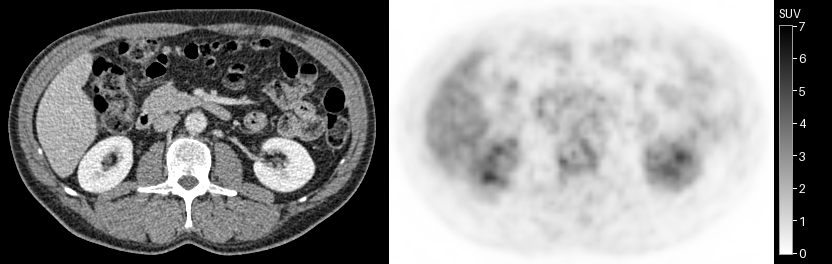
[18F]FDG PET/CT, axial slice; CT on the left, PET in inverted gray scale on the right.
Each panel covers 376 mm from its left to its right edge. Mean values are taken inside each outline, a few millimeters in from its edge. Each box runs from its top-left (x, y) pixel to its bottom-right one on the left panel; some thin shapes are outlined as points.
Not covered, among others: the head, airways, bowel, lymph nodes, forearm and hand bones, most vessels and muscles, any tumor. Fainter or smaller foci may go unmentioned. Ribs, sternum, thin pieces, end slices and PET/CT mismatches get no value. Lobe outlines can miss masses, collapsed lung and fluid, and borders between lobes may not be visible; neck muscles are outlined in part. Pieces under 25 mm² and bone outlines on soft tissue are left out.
Abdomen.
| Structure | Location | Uptake |
|---|---|---|
| left kidney | (254, 138) to (314, 191) | mean SUV 3.1 |
| right kidney | (78, 136) to (133, 192) | mean SUV 3.3 |
| liver | (37, 53) to (96, 177) | mean SUV 2.7 |
| pancreas | (145, 84) to (191, 111) | mean SUV 2.1 |
| aorta | (185, 110) to (207, 132) | mean SUV 2.0 |
| IVC | (154, 113) to (179, 131) | mean SUV 1.9 |
| left paraspinal muscles | (195, 195) to (274, 238) | mean SUV 0.7 |
| right paraspinal muscles | (97, 196) to (184, 240) | mean SUV 0.8 |
| left psoas muscle | (214, 144) to (240, 183) | mean SUV 0.9 |
| right psoas muscle | (137, 144) to (162, 181) | mean SUV 0.8 |
| vertebra | outline (183, 138) (194, 139) (207, 147) (210, 153) (207, 180) (236, 193) (228, 195) (208, 189) (195, 195) (190, 202) (190, 226) (186, 226) (188, 212) (182, 195) (138, 189) (164, 184) (168, 180) (166, 158) (169, 147) (172, 142) | mean SUV 2.6 |
| right rib | (64, 187) to (76, 194) | - |
On PET there is increased uptake at (287, 153) to (295, 161), in or next to the left kidney (SUV up to 5.2 here). On PET there is increased uptake at (95, 172) to (106, 181), in or next to the right kidney (SUV up to 5.4 here).